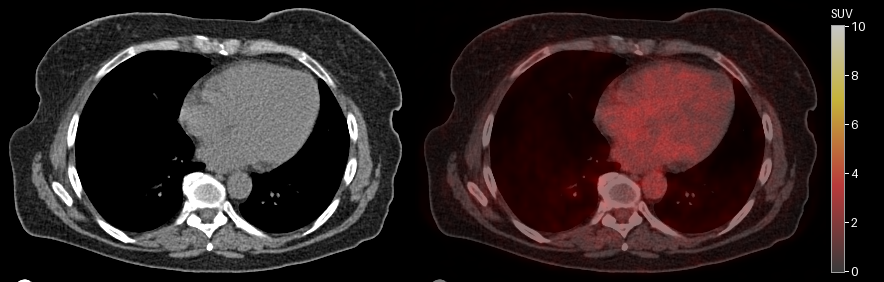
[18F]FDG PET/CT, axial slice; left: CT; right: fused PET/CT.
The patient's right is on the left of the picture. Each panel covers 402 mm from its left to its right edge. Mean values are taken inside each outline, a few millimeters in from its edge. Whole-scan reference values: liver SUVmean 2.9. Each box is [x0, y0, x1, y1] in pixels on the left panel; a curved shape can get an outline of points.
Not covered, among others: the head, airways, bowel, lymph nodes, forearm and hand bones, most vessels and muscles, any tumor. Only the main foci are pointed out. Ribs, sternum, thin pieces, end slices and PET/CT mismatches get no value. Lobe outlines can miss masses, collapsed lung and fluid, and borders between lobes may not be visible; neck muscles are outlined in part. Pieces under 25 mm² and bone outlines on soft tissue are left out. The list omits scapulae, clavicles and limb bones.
Chest.
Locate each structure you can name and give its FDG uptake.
Left lower lobe [239, 156, 343, 232]: SUVmean about 0.9, well below the liver. Right lower lobe, [76, 127, 204, 232], SUVmean about 0.9, well below the liver. Right middle lobe [78, 50, 210, 139]: SUVmean about 0.5, well below the liver. The left upper lobe is at [295, 80, 349, 165], SUVmean about 0.4, well below the liver. Myocardium, outline 288,72 306,73 314,80 318,90 317,115 306,140 294,154 283,162 264,163 259,156 280,152 295,139 304,125 312,103 312,87 298,77 287,80 270,93 255,114 237,125 235,118 262,87, SUVmean about 1.9, below the liver. Left atrium [202, 129, 258, 165]: SUVmean about 2.4, below the liver. The right atrium is at [181, 92, 230, 139], SUVmean about 2.3, below the liver. The left ventricle is at [238, 78, 311, 155], SUVmean about 2.0, below the liver. Right ventricle [207, 63, 289, 117]: SUVmean about 2.2, below the liver. Aorta [227, 170, 252, 199]: SUVmean about 2.5, similar to the liver. The left deep back muscles are at [215, 227, 258, 249], SUVmean about 0.8. Right deep back muscles [161, 227, 204, 249]: SUVmean about 1.2. Sternum: [212, 41, 229, 53]. Vertebrae (parts of two levels) at [184, 173, 224, 197] and [185, 192, 206, 208] and [215, 210, 226, 222] and [188, 213, 200, 222] and [187, 220, 224, 237]. Right ribs: [101, 47, 133, 72] and [68, 112, 78, 145] and [68, 166, 80, 195] and [176, 203, 189, 223] and [98, 220, 132, 242]. Left ribs: [299, 53, 331, 82] and [347, 112, 357, 139] and [345, 158, 355, 183] and [304, 200, 338, 234] and outline 227,202 243,221 263,233 263,236 253,234 238,226 225,211.